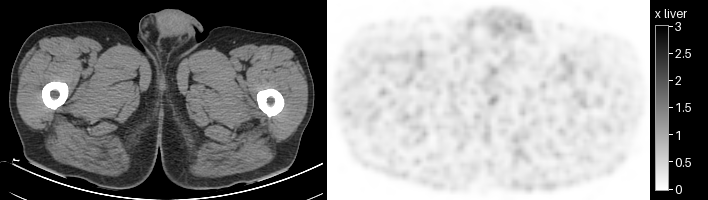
PET/CT with FDG, transverse slice; left: CT; right: PET, darker meaning more uptake.
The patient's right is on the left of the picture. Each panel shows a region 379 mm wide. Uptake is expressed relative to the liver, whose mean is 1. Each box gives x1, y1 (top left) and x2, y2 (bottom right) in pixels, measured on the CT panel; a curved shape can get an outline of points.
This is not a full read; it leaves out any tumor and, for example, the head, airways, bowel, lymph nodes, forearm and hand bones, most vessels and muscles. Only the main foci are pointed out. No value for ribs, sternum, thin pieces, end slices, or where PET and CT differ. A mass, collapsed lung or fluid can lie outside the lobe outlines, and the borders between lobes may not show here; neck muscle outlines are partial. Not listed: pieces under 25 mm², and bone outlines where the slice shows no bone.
Level of the upper thighs, below the pelvic bones.
The left gluteus maximus is at x1=199 y1=131 x2=269 y2=174, mean uptake 0.3 times the liver's. The right gluteus maximus is at x1=49 y1=124 x2=125 y2=172, mean uptake 0.2 times the liver's. Left femur x1=257 y1=88 x2=283 y2=116: mean uptake 0.3 times the liver's. Right femur, x1=42 y1=81 x2=68 y2=109, mean uptake 0.4 times the liver's.